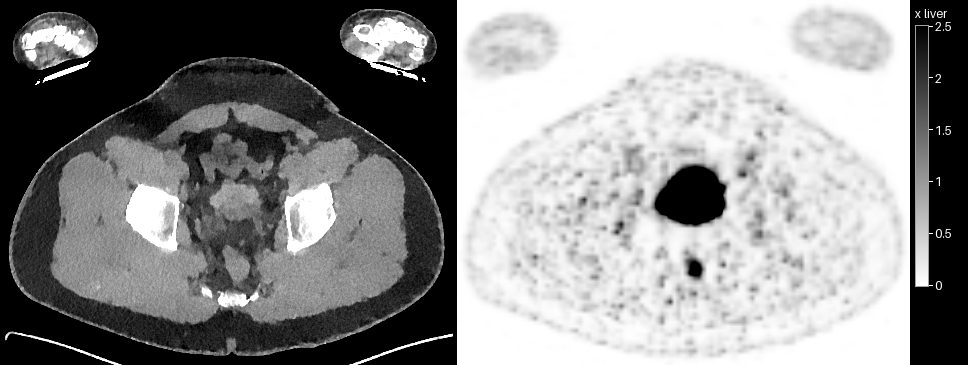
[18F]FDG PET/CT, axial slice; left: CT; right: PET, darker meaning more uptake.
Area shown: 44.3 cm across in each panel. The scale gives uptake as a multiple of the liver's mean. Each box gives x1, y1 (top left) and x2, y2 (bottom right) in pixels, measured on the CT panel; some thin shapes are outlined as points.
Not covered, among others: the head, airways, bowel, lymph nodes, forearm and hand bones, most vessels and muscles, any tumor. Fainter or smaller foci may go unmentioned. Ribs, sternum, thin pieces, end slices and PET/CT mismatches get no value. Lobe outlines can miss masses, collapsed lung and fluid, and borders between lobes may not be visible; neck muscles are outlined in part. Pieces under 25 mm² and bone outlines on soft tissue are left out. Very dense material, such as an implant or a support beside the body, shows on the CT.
Pelvis.
| Structure | Location | Uptake |
|---|---|---|
| urinary bladder | x1=210 y1=181 x2=261 y2=214 | peak above 2.5 times the liver's mean, the top of the scale |
| left external iliac or femoral artery | x1=288 y1=152 x2=302 y2=161 | - |
| right external iliac or femoral artery | x1=164 y1=150 x2=177 y2=161 | - |
| left external iliac or femoral vein | x1=278 y1=159 x2=293 y2=178 | - |
| right external iliac or femoral vein | x1=172 y1=158 x2=188 y2=177 | - |
| left gluteus maximus | x1=252 y1=242 x2=402 y2=320 | mean uptake 0.3 times the liver's |
| right gluteus maximus | x1=57 y1=236 x2=208 y2=321 | mean uptake 0.3 times the liver's |
| left gluteus medius | x1=320 y1=173 x2=399 y2=268 | mean uptake 0.3 times the liver's |
| right gluteus medius | x1=60 y1=172 x2=119 y2=261 | mean uptake 0.3 times the liver's |
| left gluteus minimus | x1=323 y1=195 x2=356 y2=248 and x1=348 y1=181 x2=353 y2=188 | mean uptake 0.3 times the liver's |
| right gluteus minimus | x1=103 y1=189 x2=145 y2=243 | mean uptake 0.5 times the liver's |
| left iliopsoas | x1=288 y1=142 x2=347 y2=188 | mean uptake 0.3 times the liver's |
| right iliopsoas | x1=118 y1=144 x2=177 y2=191 | mean uptake 0.3 times the liver's |
| left ilium and acetabulum | x1=284 y1=183 x2=337 y2=253 | mean uptake 0.5 times the liver's |
| right ilium and acetabulum | x1=124 y1=184 x2=178 y2=249 | mean uptake 0.6 times the liver's |
| sacrum | x1=218 y1=293 x2=257 y2=306 and x1=202 y1=289 x2=211 y2=297 | mean uptake 0.5 times the liver's |
On PET there is increased uptake at x1=198 y1=165 x2=268 y2=225, in or next to the urinary bladder (peak above 2.5 times the liver's mean, the top of the scale). The bladder's uptake reaches beyond its CT outline.
Further areas of uptake in the abdomen or pelvis: x1=231 y1=260 x2=244 y2=276; peak above 2.5 times the liver's mean, the top of the scale.